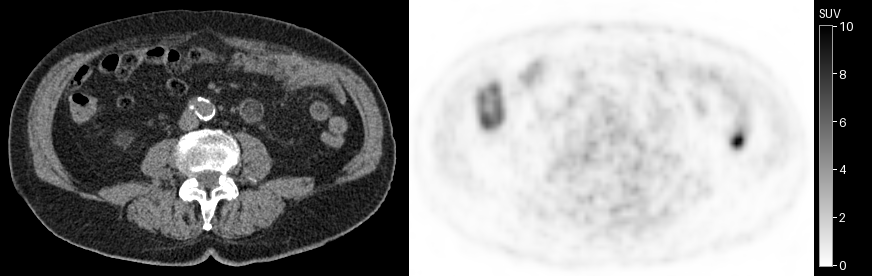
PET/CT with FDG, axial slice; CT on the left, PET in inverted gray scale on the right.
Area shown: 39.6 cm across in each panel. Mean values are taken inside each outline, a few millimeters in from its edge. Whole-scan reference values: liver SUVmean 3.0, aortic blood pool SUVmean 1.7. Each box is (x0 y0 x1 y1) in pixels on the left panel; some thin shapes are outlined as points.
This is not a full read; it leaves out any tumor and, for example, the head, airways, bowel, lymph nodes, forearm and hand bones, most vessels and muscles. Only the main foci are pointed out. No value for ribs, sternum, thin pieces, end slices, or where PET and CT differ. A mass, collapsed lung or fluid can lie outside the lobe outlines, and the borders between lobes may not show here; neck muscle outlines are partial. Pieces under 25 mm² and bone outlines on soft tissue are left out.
The slice passes through the abdomen.
[{"structure": "aorta", "location": "(198 101 214 119)"}, {"structure": "right common iliac artery", "location": "(188 98 199 110)"}, {"structure": "inferior vena cava", "location": "(178 111 197 130)", "uptake": "SUVmean about 1.8, below the liver"}, {"structure": "left deep back muscles", "location": "(218 189 281 236)", "uptake": "SUVmean about 1.3"}, {"structure": "right deep back muscles", "location": "(131 197 199 237)", "uptake": "SUVmean about 1.1"}, {"structure": "left psoas", "location": "(238 134 268 176)", "uptake": "SUVmean about 1.5"}, {"structure": "right psoas", "location": "(143 140 171 179)", "uptake": "SUVmean about 1.9"}, {"structure": "vertebrae (parts of two levels)", "location": "(177 129 239 197) and (178 177 196 199) and outline 220,186 227,189 231,196 230,199 220,197 217,200 208,221 210,228 206,230 203,227 202,204 196,199 186,199 186,191 194,188 204,191 205,200 210,201 212,191", "uptake": "SUVmean about 2.3"}]
There is increased uptake outside the named organs at (71 94 92 128), (322 131 334 148) and (81 85 89 96) (brightest of these: peak SUV 9.9 in this picture).